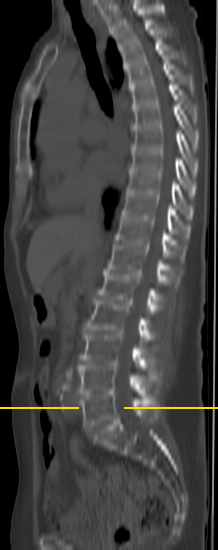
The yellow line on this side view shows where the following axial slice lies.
The line runs through the body of L5.
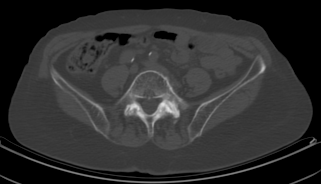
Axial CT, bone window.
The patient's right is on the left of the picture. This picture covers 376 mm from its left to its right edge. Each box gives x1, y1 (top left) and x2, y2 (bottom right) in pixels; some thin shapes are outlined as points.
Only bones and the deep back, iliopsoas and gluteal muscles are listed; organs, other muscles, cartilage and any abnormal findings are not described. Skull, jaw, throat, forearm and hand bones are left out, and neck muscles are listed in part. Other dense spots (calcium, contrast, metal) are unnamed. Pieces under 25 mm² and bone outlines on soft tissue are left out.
Labeled structures:
L5 vertebra: x1=118 y1=70 x2=183 y2=136
Left ilium: outline 258,56 263,60 264,70 220,104 200,134 190,140 188,126 199,106 235,86
Right ilium: outline 52,69 102,109 109,125 106,137 95,129 79,104 54,81
Left deep back muscles: x1=156 y1=122 x2=185 y2=148
Right deep back muscles: x1=111 y1=115 x2=145 y2=146
Left gluteus medius: outline 254,80 258,80 259,87 252,101 237,114 208,128 209,120 218,109
Right gluteus medius: outline 54,87 63,91 80,107 88,120 87,124 80,122 60,105 53,93
Left psoas: x1=185 y1=69 x2=208 y2=93
Left iliacus: x1=208 y1=88 x2=226 y2=98
Right psoas: x1=102 y1=66 x2=127 y2=93